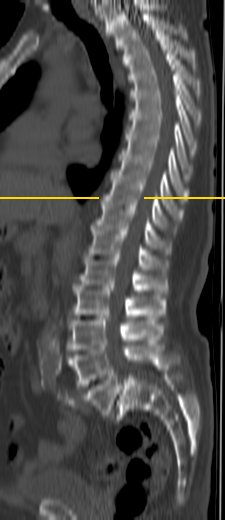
The yellow line on this side view shows where the following axial slice lies.
The slice is at T10.
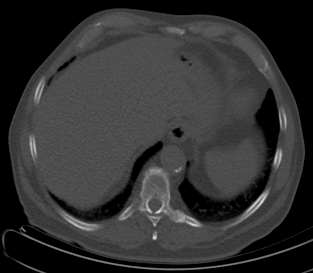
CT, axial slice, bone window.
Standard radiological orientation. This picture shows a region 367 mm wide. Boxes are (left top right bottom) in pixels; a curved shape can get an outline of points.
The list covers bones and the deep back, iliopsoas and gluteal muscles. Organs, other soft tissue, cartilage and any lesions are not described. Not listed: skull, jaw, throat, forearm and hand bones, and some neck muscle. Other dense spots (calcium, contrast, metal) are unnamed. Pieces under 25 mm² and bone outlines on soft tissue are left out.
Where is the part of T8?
At (153 232 156 238).
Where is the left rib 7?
At (279 109 286 130).
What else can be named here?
Left paraspinal muscles: (159 219 202 245)
Left rib 9: outline 267,190 267,195 251,214 237,224 226,229 223,228 234,223
Right rib 7: (34 78 43 104)
Right rib 10: (118 201 138 220)
Right paraspinal muscles: (105 217 150 243)
Right rib 9: outline 61,212 82,223 94,224 101,227 94,230 80,228 65,219 61,215
Right rib 8: (29 135 36 161)
Left rib 8: (273 148 281 169)
Left rib 10: (176 210 201 226)
Part of T9: (148 215 160 225)
T10: (139 169 178 221)